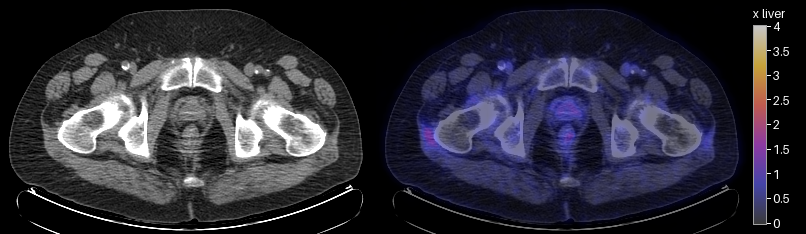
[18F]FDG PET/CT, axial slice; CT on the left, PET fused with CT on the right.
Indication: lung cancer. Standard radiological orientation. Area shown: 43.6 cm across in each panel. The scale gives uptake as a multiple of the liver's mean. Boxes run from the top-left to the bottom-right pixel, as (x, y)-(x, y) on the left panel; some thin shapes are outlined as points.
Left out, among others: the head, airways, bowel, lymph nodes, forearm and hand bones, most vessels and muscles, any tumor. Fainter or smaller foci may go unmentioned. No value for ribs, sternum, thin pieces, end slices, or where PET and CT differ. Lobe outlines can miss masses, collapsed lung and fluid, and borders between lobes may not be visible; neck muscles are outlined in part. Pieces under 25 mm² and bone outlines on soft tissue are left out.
Pelvis.
Left femoral artery at (254, 66)-(262, 73). The right femoral artery is at (122, 61)-(128, 69). The left femoral vein is at (244, 64)-(253, 75). Right femoral vein: (129, 64)-(135, 71). Left gluteus maximus, (209, 159)-(323, 203), mean uptake 0.3 times the liver's. Right gluteus maximus (58, 154)-(172, 202): mean uptake 0.3 times the liver's. The left iliopsoas is at (269, 77)-(292, 104), mean uptake 0.3 times the liver's. The right iliopsoas is at (91, 72)-(115, 93), mean uptake 0.3 times the liver's. Left ischium (235, 115)-(261, 157): mean uptake 0.4 times the liver's. The left pubic bone is at (193, 58)-(221, 92), mean uptake 0.4 times the liver's. Right acetabulum and ischium (119, 103)-(149, 157): mean uptake 0.5 times the liver's. Right pubic bone, (161, 58)-(191, 90), mean uptake 0.4 times the liver's. Coccyx or lowest sacrum at (184, 177)-(202, 186). Left femur (252, 98)-(324, 155): mean uptake 0.2 times the liver's. Right femur (58, 94)-(133, 152): mean uptake 0.2 times the liver's.